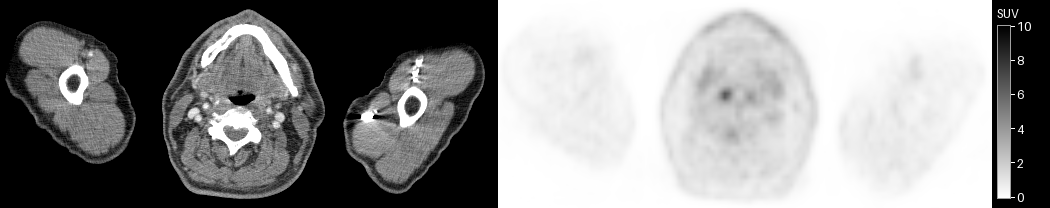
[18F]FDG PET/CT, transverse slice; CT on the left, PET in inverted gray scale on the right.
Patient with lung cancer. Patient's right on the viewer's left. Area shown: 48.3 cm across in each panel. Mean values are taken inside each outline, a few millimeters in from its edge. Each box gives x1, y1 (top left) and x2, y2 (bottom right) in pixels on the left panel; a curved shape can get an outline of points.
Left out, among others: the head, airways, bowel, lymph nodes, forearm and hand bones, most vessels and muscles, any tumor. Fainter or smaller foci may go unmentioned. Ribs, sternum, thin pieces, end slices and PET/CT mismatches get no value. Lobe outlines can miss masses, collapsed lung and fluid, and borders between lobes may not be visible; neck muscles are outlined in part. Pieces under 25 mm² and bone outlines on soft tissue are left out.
Level of the upper cervical spine.
On this slice:
- Left humerus: x1=397 y1=84 x2=426 y2=127; SUVmean about 0.6
- Right humerus: x1=59 y1=64 x2=87 y2=104; SUVmean about 0.6
- Cervical vertebra: x1=209 y1=109 x2=260 y2=154; SUVmean about 2.0
A focus of increased uptake lies at the level of the upper neck, near the midline, in front of the spine, at x1=221 y1=88 x2=233 y2=101; peak SUV 6.5 in this picture.